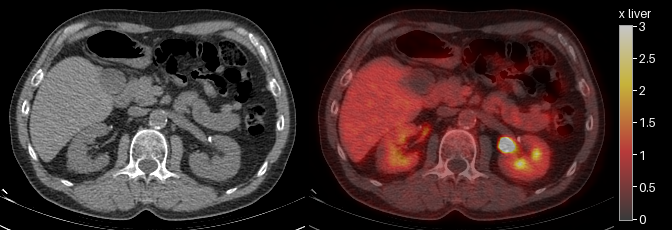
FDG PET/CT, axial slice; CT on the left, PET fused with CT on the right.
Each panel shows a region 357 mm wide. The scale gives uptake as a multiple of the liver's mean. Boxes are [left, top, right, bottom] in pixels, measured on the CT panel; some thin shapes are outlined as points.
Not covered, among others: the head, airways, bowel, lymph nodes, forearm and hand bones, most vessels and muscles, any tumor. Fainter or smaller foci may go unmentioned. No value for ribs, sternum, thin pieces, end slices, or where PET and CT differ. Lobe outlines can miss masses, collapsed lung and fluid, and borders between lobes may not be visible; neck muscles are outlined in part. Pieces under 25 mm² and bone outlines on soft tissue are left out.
Abdomen.
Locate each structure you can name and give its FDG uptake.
The gallbladder is at [99, 68, 125, 93], mean uptake 0.4 times the liver's. The left kidney is at [189, 135, 240, 180], mean uptake 1.2 times the liver's. Right kidney, [67, 123, 108, 172], mean uptake 1.1 times the liver's. Liver [30, 57, 113, 161]: mean uptake on this slice 1.0 times the whole liver's mean. Pancreas, [130, 77, 156, 104], mean uptake 0.7 times the liver's. The stomach is at [120, 42, 151, 67], mean uptake 0.5 times the liver's. The aorta is at [149, 109, 166, 127], mean uptake 0.6 times the liver's. Inferior vena cava at [127, 106, 145, 116]. The left deep back muscles are at [152, 179, 210, 209], mean uptake 0.3 times the liver's. The right deep back muscles are at [77, 178, 142, 207], mean uptake 0.4 times the liver's. The left psoas is at [170, 137, 180, 168]. Right psoas: [118, 137, 126, 164]. Vertebra [114, 130, 177, 179]: mean uptake 0.6 times the liver's. Right ribs at [31, 70, 42, 84] and [22, 100, 28, 113] and [29, 145, 35, 159] and [62, 180, 71, 185]. The left ribs are at [271, 79, 280, 94] and [277, 116, 283, 129] and [258, 163, 267, 175] and [227, 188, 235, 193].
Increased uptake in or close to the left kidney lies at [189, 137, 206, 152], [207, 160, 215, 167] and [224, 151, 229, 157]; brightest of these: peak above 3 times the liver's mean, the top of the scale.